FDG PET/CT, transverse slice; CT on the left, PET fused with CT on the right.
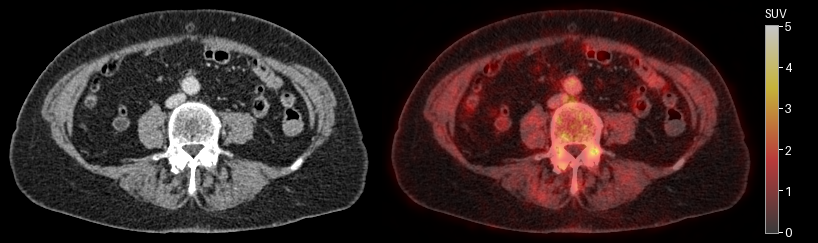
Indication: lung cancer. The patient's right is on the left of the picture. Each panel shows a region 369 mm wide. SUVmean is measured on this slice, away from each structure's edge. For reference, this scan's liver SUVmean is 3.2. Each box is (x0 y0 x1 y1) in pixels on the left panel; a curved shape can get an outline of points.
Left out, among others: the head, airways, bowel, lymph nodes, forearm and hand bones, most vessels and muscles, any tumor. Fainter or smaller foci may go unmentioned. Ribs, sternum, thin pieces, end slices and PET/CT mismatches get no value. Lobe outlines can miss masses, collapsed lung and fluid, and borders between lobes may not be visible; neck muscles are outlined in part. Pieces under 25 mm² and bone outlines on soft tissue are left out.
Level of the iliac crests.
Anatomy and uptake:
Aorta: (182 77 199 95); SUVmean about 2.0, below the liver
Inferior vena cava: (166 93 185 107)
Left deep back muscles: (200 162 264 209); SUVmean about 0.9
Right deep back muscles: (123 165 187 206); SUVmean about 1.0
Left psoas: (223 113 251 142); SUVmean about 1.2
Right psoas: (140 107 164 147); SUVmean about 1.3
Left ilium: (289 156 304 170)
Vertebrae (parts of two levels): outline 185,103 201,103 211,110 219,123 217,147 231,153 218,153 214,162 207,156 198,156 191,193 191,162 185,156 174,165 176,172 171,170 172,163 167,156 152,158 168,149 172,113 and (202 156 210 164) and (177 159 185 167); SUVmean about 2.2